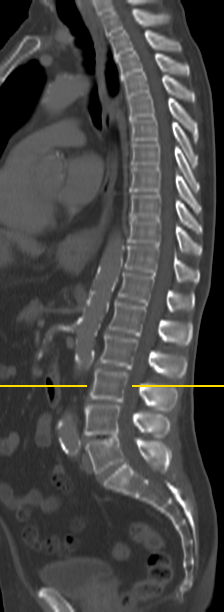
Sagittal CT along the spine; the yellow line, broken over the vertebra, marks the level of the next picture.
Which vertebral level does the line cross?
The slice is at L3.
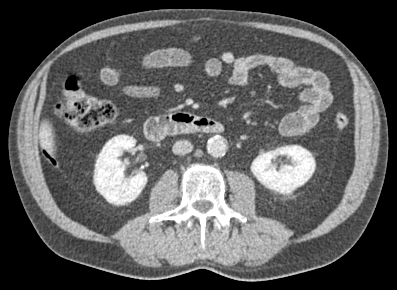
CT, axial slice, soft-tissue window.
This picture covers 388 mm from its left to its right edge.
Tissue areas on this L3 slice:
Visceral fat: 328 cm²
Subcutaneous fat: 109 cm²
Skeletal muscle: 165 cm², mean density 33 HU